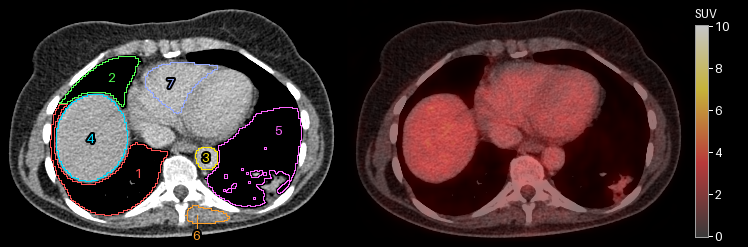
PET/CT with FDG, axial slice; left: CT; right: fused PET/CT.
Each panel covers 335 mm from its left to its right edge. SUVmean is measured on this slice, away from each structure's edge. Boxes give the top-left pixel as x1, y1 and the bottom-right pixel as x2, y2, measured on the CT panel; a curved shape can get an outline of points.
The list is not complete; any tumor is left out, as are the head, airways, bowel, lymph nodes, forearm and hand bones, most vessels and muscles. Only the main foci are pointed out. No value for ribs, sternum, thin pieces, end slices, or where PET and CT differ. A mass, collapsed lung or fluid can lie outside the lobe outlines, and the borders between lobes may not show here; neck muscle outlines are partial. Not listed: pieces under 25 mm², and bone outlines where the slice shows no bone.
Lower chest and upper abdomen.
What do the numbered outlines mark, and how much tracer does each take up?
1: right lower lobe, SUVmean 0.9
2: right middle lobe, SUVmean 0.5
3: aorta, SUVmean 2.6
4: liver, SUVmean 3.3
5: left lower lobe, SUVmean 0.8
6: left deep back muscles, SUVmean 1.2
7: right ventricle, SUVmean 2.4
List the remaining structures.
Left upper lobe: outline 208,50 234,51 263,68 289,91 297,107 279,106 256,112 261,91 248,73 221,61 199,63 187,57 190,53; SUVmean 0.5
Myocardium: outline 221,67 238,68 251,78 254,84 251,109 243,123 224,137 202,137 185,124 182,108 193,88; SUVmean 2.4
Right atrium: x1=127 y1=87 x2=177 y2=137; SUVmean 2.6
Left ventricle: x1=193 y1=73 x2=246 y2=129; SUVmean 2.6
Inferior vena cava: x1=142 y1=128 x2=174 y2=147
Right deep back muscles: x1=139 y1=205 x2=177 y2=223; SUVmean 1.1
Sternum: x1=164 y1=49 x2=179 y2=56
Vertebrae (parts of two levels): x1=155 y1=156 x2=209 y2=206 and x1=175 y1=204 x2=187 y2=220; SUVmean 2.4
Right ribs: x1=70 y1=61 x2=95 y2=84 and x1=47 y1=98 x2=58 y2=113 and x1=44 y1=125 x2=49 y2=143 and x1=45 y1=159 x2=55 y2=181 and outline 162,182 164,190 151,207 137,214 127,215 146,200 and x1=67 y1=201 x2=104 y2=221
Left ribs: x1=244 y1=53 x2=272 y2=73 and x1=287 y1=84 x2=300 y2=100 and x1=301 y1=111 x2=308 y2=129 and x1=299 y1=144 x2=304 y2=166 and outline 198,181 215,196 234,207 235,210 212,205 198,190 and x1=258 y1=187 x2=292 y2=212